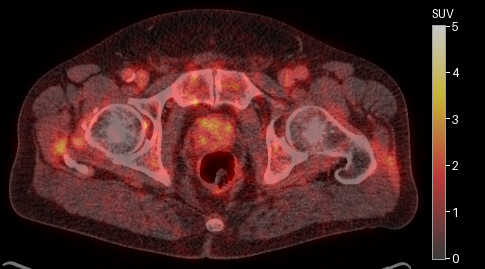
18F-FDG PET/CT, axial slice; PET fused with CT.
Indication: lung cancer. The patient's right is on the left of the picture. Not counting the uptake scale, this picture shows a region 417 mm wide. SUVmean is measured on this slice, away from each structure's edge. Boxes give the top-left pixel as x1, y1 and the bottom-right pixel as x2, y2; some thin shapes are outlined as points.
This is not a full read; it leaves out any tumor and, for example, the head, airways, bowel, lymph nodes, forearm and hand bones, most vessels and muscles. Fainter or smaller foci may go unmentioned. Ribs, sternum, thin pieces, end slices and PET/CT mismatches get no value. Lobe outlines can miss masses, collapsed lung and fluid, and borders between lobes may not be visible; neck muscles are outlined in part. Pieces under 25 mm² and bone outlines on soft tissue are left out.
Pelvis.
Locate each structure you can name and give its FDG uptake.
Anatomy and uptake:
Left femoral artery: x1=295 y1=66 x2=308 y2=79
Right femoral artery: x1=121 y1=69 x2=134 y2=80
Left femoral vein: x1=278 y1=69 x2=294 y2=85; SUVmean about 1.8
Right femoral vein: x1=135 y1=71 x2=148 y2=85
Left gluteus maximus: x1=241 y1=178 x2=392 y2=237; SUVmean about 0.5
Right gluteus maximus: x1=39 y1=174 x2=185 y2=237; SUVmean about 0.7
Right gluteus medius: x1=36 y1=128 x2=71 y2=171; SUVmean about 1.4
Left iliopsoas: x1=309 y1=77 x2=351 y2=122; SUVmean about 0.8
Right iliopsoas: x1=84 y1=75 x2=118 y2=97; SUVmean about 0.7
Left acetabulum and ischium: x1=264 y1=120 x2=306 y2=184; SUVmean about 1.4
Left pubic bone: x1=215 y1=69 x2=259 y2=108; SUVmean about 1.6
Right hip bone: outline 201,69 211,72 211,102 196,102 183,107 172,99 163,106 160,114 160,160 168,174 169,184 113,162 112,155 142,148 152,137 152,120 146,114 138,113 137,108 133,107 133,110 130,98 152,97 171,86 181,74; SUVmean about 1.4
Coccyx or lowest sacrum: x1=206 y1=218 x2=223 y2=230
Left femur: x1=285 y1=105 x2=376 y2=184; SUVmean about 0.7
Right femur: x1=83 y1=103 x2=145 y2=158 and x1=64 y1=153 x2=89 y2=173; SUVmean about 0.6